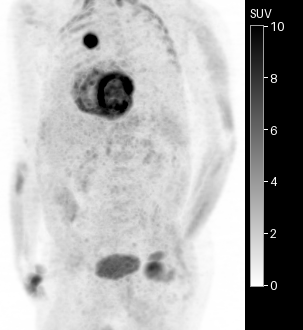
FDG PET of the trunk, maximum intensity projection, seen from 35° left of the front (left anterior oblique), from the shoulders to the upper thighs; darker means more uptake.
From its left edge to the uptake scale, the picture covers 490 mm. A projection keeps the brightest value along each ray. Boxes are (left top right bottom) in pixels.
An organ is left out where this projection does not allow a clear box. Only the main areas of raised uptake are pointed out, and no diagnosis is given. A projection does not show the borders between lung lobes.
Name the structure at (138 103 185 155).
Spleen, around SUV 2.2 as projected.
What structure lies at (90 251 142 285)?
Bladder, SUV up to 6.9 here.
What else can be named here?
Heart: (63 58 135 123); peak above the display maximum of SUV 10
Right kidney: (68 142 105 197); SUV up to 4.3 here
Left kidney: (123 128 170 185); SUV up to 3.7 here
Liver: (38 98 123 189); around SUV 2.2 as projected
There is a focus of increased uptake in the chest, right of the midline (peak above the display maximum of SUV 10), at (81 29 102 53). An area of increased uptake lies in or next to an elbow, forearm or hand, covering (143 251 163 281); SUV up to 8.2 here. Focal uptake in or next to an elbow, forearm or hand, at (27 274 42 293): SUV up to 7.7 here. An area of increased uptake lies in the lower neck, left of the midline, covering (113 0 142 17); SUV up to 6.1 here. A focus of increased uptake lies in the lower neck, right of the midline, at (81 0 96 12); SUV up to 5.7 here. Focal uptake in the lower neck or upper chest, left of the midline, at (138 2 154 23): SUV up to 4.4 here.